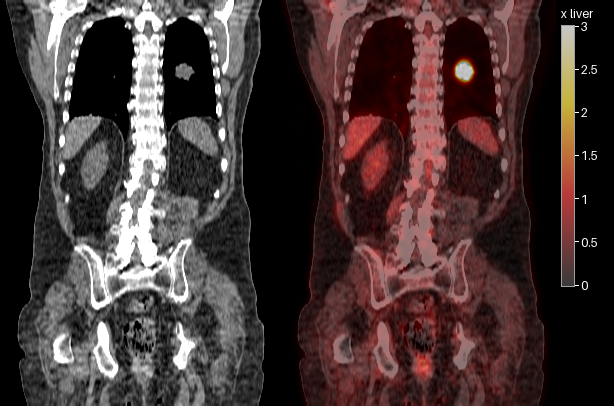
[18F]FDG PET/CT, coronal view; left: CT; right: fused PET/CT.
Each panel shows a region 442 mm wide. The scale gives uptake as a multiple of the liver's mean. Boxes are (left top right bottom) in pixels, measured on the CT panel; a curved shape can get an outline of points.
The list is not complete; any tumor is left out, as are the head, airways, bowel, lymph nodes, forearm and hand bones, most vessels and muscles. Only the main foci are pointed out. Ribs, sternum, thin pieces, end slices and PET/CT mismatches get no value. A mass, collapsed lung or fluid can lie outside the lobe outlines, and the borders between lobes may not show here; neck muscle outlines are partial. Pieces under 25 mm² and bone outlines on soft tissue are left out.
The plane lies in the back part of the trunk.
Right kidney, (81 141 109 190), mean uptake 1.0 times the liver's. Liver (63 116 100 158): here 1.0 times the whole liver's mean. The left lower lobe is at (163 47 216 127), mean uptake 0.3 times the liver's. The right lower lobe is at (70 59 131 136), mean uptake 0.3 times the liver's. Left upper lobe (165 19 210 61): mean uptake 0.2 times the liver's. Right upper lobe (76 19 133 71): mean uptake 0.2 times the liver's. The spleen is at (178 119 217 155), mean uptake 0.7 times the liver's. The left deep back muscles are at (151 0 168 15) and (157 228 174 239), mean uptake 0.5 times the liver's. The right deep back muscles are at (122 0 140 11), mean uptake 0.6 times the liver's. The left gluteus maximus is at (208 272 242 396), mean uptake 0.3 times the liver's. Right gluteus maximus, (40 281 70 336) and (64 384 70 389), mean uptake 0.3 times the liver's. Left gluteus medius (186 247 208 302): mean uptake 0.3 times the liver's. Right gluteus medius (67 253 88 302): mean uptake 0.4 times the liver's. The right psoas is at outline 117,184 120,184 118,191 118,202 115,211 113,212 111,221 108,221 108,212 111,211. The left ilium is at (169 240 191 302), mean uptake 0.4 times the liver's. The left hip bone is at (174 325 194 368), mean uptake 0.3 times the liver's. The right ilium is at (75 244 108 308), mean uptake 0.5 times the liver's. The right hip bone is at (93 322 117 377), mean uptake 0.3 times the liver's. Sacrum, (103 253 171 299), mean uptake 0.4 times the liver's. Right femur (53 334 73 364): mean uptake 0.2 times the liver's. The right humerus is at (50 0 55 2). Left scapula outline 227,0 233,0 233,5 232,6 231,11 230,12 230,15 229,16 229,18 227,19 227,33 228,34 228,55 227,56 227,68 226,69 226,71 223,71 223,66 224,65 224,62 226,61 226,56 227,55 227,41 228,40 228,37 227,36 226,31 225,30 225,25 223,24 223,22 222,21 220,21 220,19 219,18 216,18 216,16 215,15 215,12 217,11 217,9 223,9 224,8 225,3 227,2: mean uptake 0.3 times the liver's. The right scapula is at outline 56,0 86,0 86,2 84,8 81,8 80,11 75,11 74,15 70,15 66,19 60,31 55,59 55,83 58,91 58,96 55,99 54,50 48,49 48,37 53,18 50,3 55,3, mean uptake 0.3 times the liver's. Vertebrae (parts of 17 levels) (143 3 151 11) and (123 9 158 21) and (166 9 169 11) and (135 22 143 30) and (152 22 162 30) and (140 34 159 49) and (138 50 158 61) and (136 62 157 77) and (135 78 157 90) and (135 91 157 105) and (135 106 158 121) and (135 122 159 136) and (137 137 161 152) and (133 153 160 171) and (128 172 140 186) and (152 172 159 183) and (127 184 134 196) and (146 191 153 202) and (119 203 131 218) and outline 143,203 149,203 153,209 162,209 164,214 146,214 143,219 142,230 140,230 138,209 143,208 and outline 146,215 149,215 149,221 153,227 146,231 143,243 141,243 136,233 131,237 129,246 123,233 112,233 111,228 113,225 119,225 121,219 125,219 128,228 131,228 132,225 134,228 137,225 139,230 142,231 and outline 120,234 123,239 126,240 129,247 131,247 133,244 131,252 129,252 128,255 128,253 124,252 123,249 111,249 111,247 118,246 and (138 234 155 255): mean uptake 0.7 times the liver's. Right ribs at (108 9 121 15) and (83 22 91 30) and (124 25 130 27) and (133 34 137 46) and (75 37 81 43) and (135 47 137 52) and (71 50 77 58) and (68 62 74 71) and (65 78 71 86) and (64 91 69 102) and (63 112 68 124) and (131 119 133 124) and (59 137 63 146) and (130 156 133 165) and (59 166 63 174) and (65 197 68 202). Left ribs: (190 16 200 21) and (165 19 174 24) and (204 28 211 33) and (160 34 164 40) and (210 41 215 46) and (160 47 162 52) and (215 56 217 61) and (160 62 162 65) and (214 69 218 77) and (216 84 219 93) and (159 103 161 111) and (217 103 220 115) and (160 119 162 127) and (220 128 224 140) and (162 137 165 146) and (222 159 226 171) and (163 159 164 168) and (215 191 218 196).
There is a focus of increased uptake in the left lung field, in or next to the left lower lobe (peak above 3 times the liver's mean, the top of the scale), at (174 59 193 80).